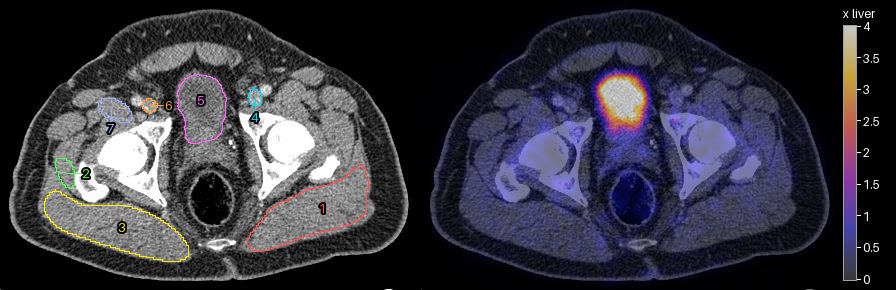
18F-FDG PET/CT, transverse slice; left: CT; right: fused PET/CT.
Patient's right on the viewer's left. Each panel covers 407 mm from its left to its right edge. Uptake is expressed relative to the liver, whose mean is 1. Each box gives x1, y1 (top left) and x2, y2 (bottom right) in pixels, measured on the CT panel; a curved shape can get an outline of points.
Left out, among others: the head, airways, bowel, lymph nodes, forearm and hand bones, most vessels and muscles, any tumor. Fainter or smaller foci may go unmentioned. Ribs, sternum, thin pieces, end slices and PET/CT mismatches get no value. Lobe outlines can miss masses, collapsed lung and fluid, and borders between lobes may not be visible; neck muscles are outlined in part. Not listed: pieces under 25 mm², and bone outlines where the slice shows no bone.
The slice passes through the pelvis.
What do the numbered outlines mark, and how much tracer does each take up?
1: left gluteus maximus, mean uptake 0.2 times the liver's
2: right gluteus medius, mean uptake 0.4 times the liver's
3: right gluteus maximus, mean uptake 0.3 times the liver's
4: left external iliac or femoral vein
5: urinary bladder, peak above 4 times the liver's mean, the top of the scale
6: right external iliac or femoral vein
7: right iliopsoas, mean uptake 0.4 times the liver's
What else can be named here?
Left external iliac or femoral artery: x1=261 y1=85 x2=271 y2=94
Right external iliac or femoral artery: x1=132 y1=95 x2=141 y2=105
Left iliopsoas: x1=270 y1=80 x2=306 y2=114; mean uptake 0.4 times the liver's
Left hip bone around the acetabulum: outline 239,112 247,115 266,112 278,117 261,135 261,147 270,160 297,163 295,170 261,199 258,196 262,185 261,161 253,138 242,127; mean uptake 0.6 times the liver's
Right hip bone around the acetabulum: x1=119 y1=118 x2=171 y2=204; mean uptake 0.7 times the liver's
Coccyx or lowest sacrum: x1=209 y1=238 x2=232 y2=248
Left femur: x1=267 y1=119 x2=314 y2=163 and x1=310 y1=155 x2=339 y2=180; mean uptake 0.4 times the liver's
Right femur: x1=74 y1=131 x2=146 y2=201; mean uptake 0.4 times the liver's
Increased uptake in or close to the urinary bladder lies at x1=176 y1=74 x2=225 y2=128; peak above 4 times the liver's mean, the top of the scale.